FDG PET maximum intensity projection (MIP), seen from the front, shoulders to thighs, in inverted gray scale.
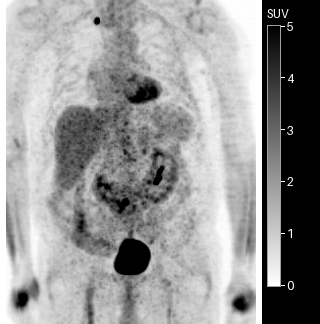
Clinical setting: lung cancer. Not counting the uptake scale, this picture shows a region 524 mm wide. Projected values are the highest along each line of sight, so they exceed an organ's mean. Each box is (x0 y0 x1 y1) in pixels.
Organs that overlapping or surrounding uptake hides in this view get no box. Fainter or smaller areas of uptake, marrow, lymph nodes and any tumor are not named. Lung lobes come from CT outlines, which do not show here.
Visible uptake, head to foot:
- Heart: (89 70 163 110); peak above SUV 5, the top of the scale
- Spleen: (142 101 195 152); projected value about SUV 2.2
- Liver: (51 105 132 194); projected value about SUV 3.1
- Left kidney: (144 146 180 204); peak above SUV 5, the top of the scale
- Right kidney: (90 173 109 200); peak above SUV 5, the top of the scale
- Urinary bladder: (112 236 151 279); peak above SUV 5, the top of the scale
A focus of increased uptake lies in the right lung field, in or next to the right upper lobe, at (93 17 99 25); peak above SUV 5, the top of the scale. Focal uptake in or next to an elbow, forearm or hand, at (15 292 28 308): peak above SUV 5, the top of the scale. There is a focus of increased uptake in or next to an elbow, forearm or hand (peak above SUV 5, the top of the scale), at (233 296 247 311).
Further areas of uptake project over the abdomen or pelvis at (101 193 126 214) and (76 218 85 229); highest among them: peak above SUV 5, the top of the scale.